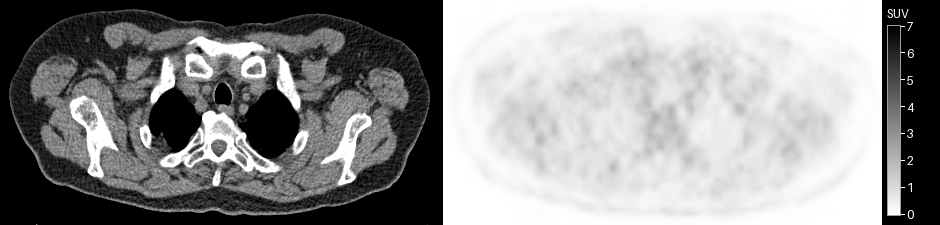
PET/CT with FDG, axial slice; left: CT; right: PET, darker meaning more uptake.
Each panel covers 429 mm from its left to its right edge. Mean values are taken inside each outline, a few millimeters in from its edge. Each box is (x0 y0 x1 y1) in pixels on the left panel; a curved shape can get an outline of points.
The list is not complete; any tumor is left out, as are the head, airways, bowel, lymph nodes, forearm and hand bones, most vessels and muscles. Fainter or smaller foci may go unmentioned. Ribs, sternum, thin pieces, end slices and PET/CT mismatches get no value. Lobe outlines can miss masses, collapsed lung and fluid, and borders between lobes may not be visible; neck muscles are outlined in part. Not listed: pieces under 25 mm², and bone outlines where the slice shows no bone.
Lower neck and top of the chest.
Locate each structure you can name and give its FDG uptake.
[{"structure": "upper lobe of the left lung", "location": "(242 93 296 156)", "uptake": "mean SUV 0.5"}, {"structure": "upper lobe of the right lung", "location": "(151 89 199 149)", "uptake": "mean SUV 0.7"}, {"structure": "left paraspinal muscles", "location": "(224 163 252 185)", "uptake": "mean SUV 0.6"}, {"structure": "right paraspinal muscles", "location": "(182 162 212 184)", "uptake": "mean SUV 0.6"}, {"structure": "left clavicle", "location": "(241 55 266 77)", "uptake": "mean SUV 1.7"}, {"structure": "right clavicle", "location": "(185 51 212 77)", "uptake": "mean SUV 1.6"}, {"structure": "left scapula", "location": "outline 358,112 366,114 371,123 356,137 351,164 354,178 340,184 343,164 339,160 323,162 335,150 349,117", "uptake": "mean SUV 1.4"}, {"structure": "right scapula", "location": "(70 96 115 176)", "uptake": "mean SUV 1.3"}, {"structure": "sternum", "location": "(192 37 260 60)"}, {"structure": "vertebrae (parts of two levels)", "location": "(213 114 238 133) and outline 207,126 213,133 232,139 235,149 249,162 249,170 229,156 218,161 208,156 192,165 185,164 187,157 204,145 and (213 168 219 184)", "uptake": "mean SUV 1.4"}, {"structure": "right ribs", "location": "(151 60 173 102) and (140 126 150 147) and outline 200,130 201,141 188,151 183,160 175,165 161,164 160,162 165,157 182,151"}, {"structure": "left ribs", "location": "(277 59 299 110) and (293 133 306 153) and outline 240,133 244,134 246,144 256,154 278,166 278,169 265,171 253,166 236,143 236,137"}]